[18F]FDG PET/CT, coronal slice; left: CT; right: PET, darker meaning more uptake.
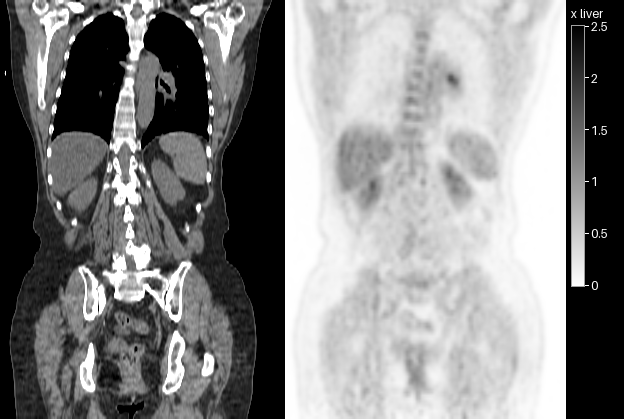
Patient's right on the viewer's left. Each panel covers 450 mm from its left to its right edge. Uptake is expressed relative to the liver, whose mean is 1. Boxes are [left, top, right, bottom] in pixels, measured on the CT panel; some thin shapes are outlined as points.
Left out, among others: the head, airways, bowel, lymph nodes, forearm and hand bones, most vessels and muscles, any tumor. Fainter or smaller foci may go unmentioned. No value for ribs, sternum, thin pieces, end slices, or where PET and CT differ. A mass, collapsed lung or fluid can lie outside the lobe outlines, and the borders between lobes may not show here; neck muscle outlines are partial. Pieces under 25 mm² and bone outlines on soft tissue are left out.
The plane lies in the back part of the trunk.
Left kidney [151, 159, 184, 205]: about 1.0 x liver. Right kidney [67, 178, 97, 212]: about 1.2 x liver. The liver is at [51, 131, 106, 193], mean uptake on this slice 1.0 times the whole liver's mean. The lower lobe of the left lung is at [142, 81, 207, 146], about 0.2 x liver. Lower lobe of the right lung, [53, 72, 119, 137], about 0.3 x liver. Upper lobe of the left lung [145, 13, 206, 83]: about 0.2 x liver. Upper lobe of the right lung, [66, 13, 127, 77], about 0.3 x liver. The spleen is at [158, 131, 207, 183], about 0.7 x liver. Aorta [137, 56, 159, 127]: about 0.8 x liver. Pulmonary artery at [165, 75, 173, 83]. The left paraspinal muscles are at [135, 191, 162, 252], about 0.4 x liver. Right paraspinal muscles, [94, 203, 124, 262] and [122, 0, 126, 2], about 0.5 x liver. The left gluteus maximus is at [213, 319, 229, 374], about 0.5 x liver. The right gluteus maximus is at [36, 303, 62, 418], about 0.5 x liver. Left gluteus medius [184, 269, 218, 343]: about 0.5 x liver. Right gluteus medius, [61, 272, 82, 330], about 0.6 x liver. The left pelvic bone is at [162, 331, 184, 393], about 0.6 x liver. Left iliac bone [164, 263, 190, 321]: about 0.6 x liver. Right iliac bone, [79, 266, 97, 321], about 0.7 x liver. Right ischium [80, 344, 94, 393]: about 0.5 x liver. Sacrum, [107, 266, 167, 305] and [98, 285, 105, 312], about 0.6 x liver. Left clavicle at [191, 6, 207, 15] and [212, 3, 218, 8]. Right clavicle at [68, 3, 83, 12] and [55, 0, 61, 5]. Left femur at [202, 353, 213, 377]. The left humerus is at [225, 3, 244, 27], about 0.2 x liver. Right humerus, [33, 0, 47, 18], about 0.3 x liver. Left scapula [204, 9, 233, 62] and [220, 0, 227, 5]: about 0.5 x liver. Right scapula outline 50,9 68,9 68,18 63,27 58,27 54,31 48,47 43,91 44,108 40,108 38,102 37,59 39,50 41,55 44,55 46,43 45,28 40,19 43,19 50,12: about 0.5 x liver. Vertebrae (parts of 18 levels), [131, 0, 136, 2] and [139, 0, 145, 2] and [116, 0, 132, 12] and [142, 0, 159, 12] and [125, 13, 146, 30] and [128, 31, 144, 46] and [130, 44, 141, 55] and [131, 56, 135, 58] and [128, 78, 131, 80] and [121, 81, 133, 93] and [117, 94, 133, 108] and [114, 109, 134, 124] and [113, 125, 135, 140] and [113, 141, 122, 152] and [127, 141, 135, 152] and [130, 156, 136, 171] and [113, 159, 119, 171] and [104, 172, 139, 205] and [147, 181, 148, 187] and [136, 194, 140, 202] and [114, 197, 117, 205] and [123, 206, 133, 221] and [126, 225, 133, 237] and [125, 241, 146, 255] and [134, 247, 149, 265] and [118, 253, 122, 259] and [112, 253, 125, 265], about 0.9 x liver. Right ribs at [114, 9, 120, 15] and [83, 19, 91, 27] and [70, 38, 74, 43] and [65, 50, 68, 58] and [61, 72, 64, 80] and [56, 88, 60, 96] and [52, 106, 55, 115] and [49, 125, 53, 133] and [47, 150, 50, 155] and [108, 163, 112, 171] and [48, 175, 51, 183] and [56, 200, 59, 208] and [72, 219, 75, 224]. Left ribs at [147, 16, 154, 21] and [186, 22, 193, 30] and [199, 41, 202, 46] and [204, 56, 207, 65] and [206, 72, 209, 80] and [208, 91, 211, 99] and [209, 106, 213, 115] and [208, 125, 211, 133] and [136, 141, 140, 149] and [207, 147, 210, 155] and [139, 163, 144, 171] and [207, 172, 210, 180] and [197, 203, 200, 212] and [186, 225, 188, 230].